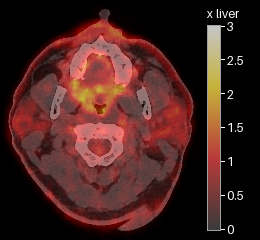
PET/CT with FDG, transverse slice; PET fused with CT.
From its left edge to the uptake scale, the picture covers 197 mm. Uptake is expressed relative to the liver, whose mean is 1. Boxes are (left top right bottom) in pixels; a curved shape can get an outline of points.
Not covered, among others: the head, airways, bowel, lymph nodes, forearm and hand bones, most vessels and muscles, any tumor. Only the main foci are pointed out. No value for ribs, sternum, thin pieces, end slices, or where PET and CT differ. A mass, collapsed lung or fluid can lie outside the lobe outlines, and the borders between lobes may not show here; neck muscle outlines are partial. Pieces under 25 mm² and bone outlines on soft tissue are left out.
Level of the upper cervical spine.
Cervical vertebra (73 124 124 164): mean uptake 0.8 times the liver's.
Focal uptake at the level of the upper neck, near the midline, in front of the spine, at (70 79 124 114): peak uptake 2.1 times the liver's mean. A focus of increased uptake lies at the level of the upper neck, over 4 cm in front of the spine, at (109 28 124 38); peak uptake 1.6 times the liver's mean.